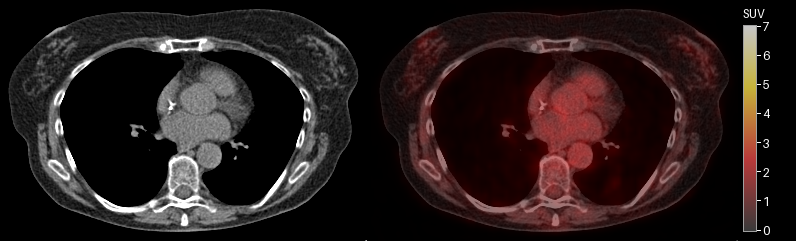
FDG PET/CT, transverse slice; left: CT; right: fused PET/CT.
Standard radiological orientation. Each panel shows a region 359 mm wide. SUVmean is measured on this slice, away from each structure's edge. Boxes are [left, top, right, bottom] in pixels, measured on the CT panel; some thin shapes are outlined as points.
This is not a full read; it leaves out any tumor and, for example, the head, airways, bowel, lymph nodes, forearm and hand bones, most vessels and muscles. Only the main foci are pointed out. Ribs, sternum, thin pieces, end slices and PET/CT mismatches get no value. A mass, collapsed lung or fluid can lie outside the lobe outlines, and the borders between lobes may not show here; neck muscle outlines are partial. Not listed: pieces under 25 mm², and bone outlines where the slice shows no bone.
The slice passes through the chest.
| Structure | Location | Uptake |
|---|---|---|
| left lower lobe | [203, 125, 298, 204] | SUVmean 0.6 |
| right lower lobe | [62, 94, 175, 205] | SUVmean 0.4 |
| right middle lobe | [65, 49, 181, 122] | SUVmean 0.4 |
| left upper lobe | [203, 51, 302, 133] | SUVmean 0.3 |
| myocardium | [220, 94, 250, 119] | - |
| left atrium | [165, 112, 228, 142] | SUVmean 1.8 |
| right atrium | [156, 79, 178, 113] | SUVmean 1.5 |
| right ventricle | [199, 66, 236, 96] | SUVmean 1.5 |
| aorta | [179, 85, 212, 113] and [197, 143, 221, 168] | SUVmean 1.8 |
| left deep back muscles | [189, 208, 225, 222] | SUVmean 1.0 |
| right deep back muscles | [146, 208, 179, 222] | SUVmean 1.1 |
| left scapula | [291, 162, 307, 182] | - |
| right scapula | [48, 160, 68, 179] | - |
| sternum | [167, 39, 202, 51] | - |
| vertebrae (parts of two levels) | [153, 156, 215, 212] and [182, 214, 187, 224] | SUVmean 1.4 |
| right ribs | [71, 62, 88, 78] and [54, 91, 64, 105] and [56, 119, 62, 135] and [66, 149, 75, 172] and outline 96,194 113,205 122,206 123,208 135,208 154,200 157,201 152,207 144,210 120,212 106,207 99,201 | - |
| left ribs | [273, 62, 289, 76] and [300, 88, 309, 101] and [303, 108, 309, 121] and [296, 131, 304, 147] and [251, 171, 285, 207] | - |